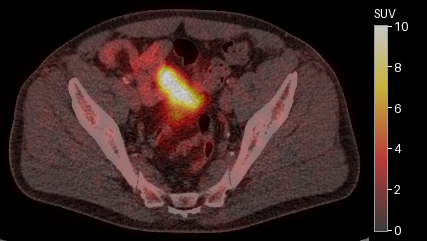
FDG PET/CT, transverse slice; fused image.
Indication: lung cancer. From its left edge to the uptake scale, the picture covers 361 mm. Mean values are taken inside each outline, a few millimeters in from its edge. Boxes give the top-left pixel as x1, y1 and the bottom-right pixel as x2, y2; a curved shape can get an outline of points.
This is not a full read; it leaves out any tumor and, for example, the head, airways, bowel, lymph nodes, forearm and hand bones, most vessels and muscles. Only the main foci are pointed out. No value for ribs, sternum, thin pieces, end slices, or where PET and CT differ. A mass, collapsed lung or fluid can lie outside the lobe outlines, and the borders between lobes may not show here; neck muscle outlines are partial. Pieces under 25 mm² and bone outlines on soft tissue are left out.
Pelvis.
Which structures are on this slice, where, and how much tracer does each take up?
On this slice:
- Left iliac artery: x1=227 y1=78 x2=234 y2=86
- Right external iliac artery: x1=123 y1=74 x2=132 y2=83
- Left external iliac vein: x1=220 y1=90 x2=232 y2=111
- Right iliac vein: x1=127 y1=86 x2=140 y2=109
- Left gluteus maximus: x1=226 y1=155 x2=343 y2=216; SUVmean about 0.5
- Right gluteus maximus: x1=23 y1=157 x2=143 y2=217; SUVmean about 0.5
- Left gluteus medius: x1=263 y1=78 x2=334 y2=165; SUVmean about 0.7
- Right gluteus medius: x1=26 y1=83 x2=106 y2=171; SUVmean about 0.7
- Left gluteus minimus: outline 304,74 316,77 305,111 288,134 274,139 275,132 294,105 298,80; SUVmean about 0.8
- Right gluteus minimus: outline 56,74 65,83 72,113 91,135 95,148 75,139 56,114 52,97 52,77; SUVmean about 0.8
- Left iliopsoas: x1=232 y1=52 x2=294 y2=113; SUVmean about 0.8
- Right iliopsoas: x1=69 y1=60 x2=126 y2=117; SUVmean about 0.8
- Left ilium: outline 294,72 296,86 288,114 239,182 232,186 230,171 240,154 247,121 275,96 287,75; SUVmean about 1.3
- Right ilium: outline 72,78 79,80 89,97 116,123 136,175 134,185 127,182 76,117 69,91; SUVmean about 1.4
- Sacrum: x1=169 y1=194 x2=200 y2=216 and x1=138 y1=174 x2=163 y2=206 and x1=204 y1=172 x2=231 y2=206; SUVmean about 1.2
There is also increased uptake at x1=155 y1=64 x2=205 y2=123 (peak over SUV 10, where the scale ends).